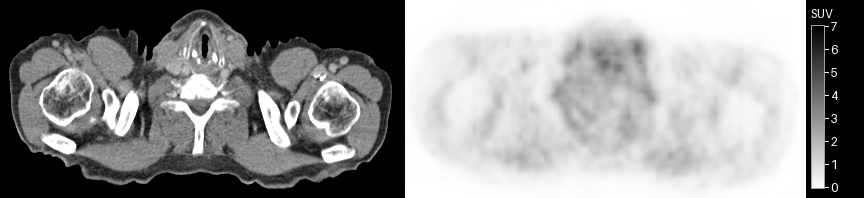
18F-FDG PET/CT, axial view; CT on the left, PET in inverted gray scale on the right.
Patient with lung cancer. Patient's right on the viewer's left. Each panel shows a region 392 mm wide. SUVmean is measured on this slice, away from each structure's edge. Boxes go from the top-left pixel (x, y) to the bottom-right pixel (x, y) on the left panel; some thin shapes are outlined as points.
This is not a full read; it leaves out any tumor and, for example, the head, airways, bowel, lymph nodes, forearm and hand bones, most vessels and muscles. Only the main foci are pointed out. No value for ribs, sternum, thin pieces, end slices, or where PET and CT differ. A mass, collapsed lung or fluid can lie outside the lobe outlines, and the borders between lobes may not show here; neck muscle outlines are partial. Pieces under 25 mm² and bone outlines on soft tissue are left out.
Lower neck.
Structures:
- Left deep back muscles (part): (207, 118) to (232, 150); SUVmean 2.0
- Right deep back muscles (part): (163, 117) to (191, 147); SUVmean 1.9
- Left clavicle: (258, 91) to (291, 147); SUVmean 1.4
- Right clavicle: (112, 92) to (138, 135); SUVmean 1.1
- Left humerus: (308, 80) to (359, 137); SUVmean 0.4
- Right humerus: (40, 68) to (92, 125); SUVmean 0.5
- Left scapula: (323, 144) to (352, 162) and (281, 103) to (298, 135); SUVmean 0.9
- Right scapula: (86, 91) to (120, 131) and (43, 134) to (74, 153); SUVmean 1.0
- Cervical vertebrae (parts of two levels): (173, 78) to (222, 97) and outline (219, 98) (234, 100) (238, 104) (222, 110) (215, 108) (211, 112) (202, 129) (202, 150) (193, 153) (196, 126) (192, 118) (185, 110) (173, 110) (161, 103) (180, 101) (193, 115) (202, 117); SUVmean 1.8
A focus of increased uptake lies in the lower neck, left of the midline, in front of the spine, at (224, 40) to (239, 64); peak SUV 4.0 in this picture. There is a focus of increased uptake in the lower neck, near the midline, in front of the spine (peak SUV 4.0 in this picture), at (186, 45) to (219, 77). A focus of increased uptake lies in the lower neck, right of the midline, in front of the spine, at (161, 42) to (177, 63); peak SUV 3.3 in this picture. There is a focus of increased uptake in the lower neck, far left of the midline (peak SUV 2.9 in this picture), at (236, 86) to (248, 100). There is a focus of increased uptake in the lower neck, far right of the midline (peak SUV 2.9 in this picture), at (149, 87) to (159, 97).